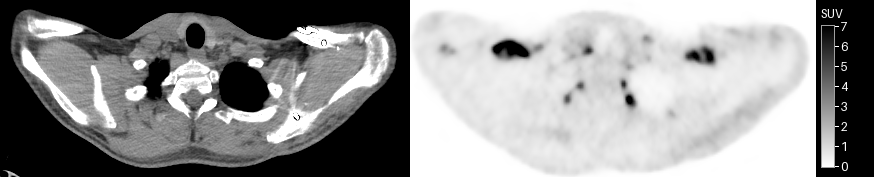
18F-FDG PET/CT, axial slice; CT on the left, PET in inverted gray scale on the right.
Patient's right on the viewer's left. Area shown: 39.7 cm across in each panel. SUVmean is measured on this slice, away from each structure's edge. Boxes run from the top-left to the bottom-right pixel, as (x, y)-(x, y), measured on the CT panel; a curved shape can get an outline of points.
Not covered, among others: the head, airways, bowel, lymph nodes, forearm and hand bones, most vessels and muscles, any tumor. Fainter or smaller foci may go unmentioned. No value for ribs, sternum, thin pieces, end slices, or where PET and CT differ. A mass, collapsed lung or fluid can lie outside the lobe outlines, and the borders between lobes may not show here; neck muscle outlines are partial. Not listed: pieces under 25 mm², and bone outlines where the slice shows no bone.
Level of the thoracic inlet.
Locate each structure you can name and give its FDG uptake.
| Structure | Location | Uptake |
|---|---|---|
| left upper lobe | (220, 64)-(267, 111) | SUVmean 0.3 |
| right upper lobe | (146, 61)-(167, 92) | - |
| left thyroid lobe | (200, 22)-(215, 48) | - |
| right thyroid lobe | (177, 21)-(189, 38) | - |
| left deep back muscles | (197, 114)-(228, 143) | SUVmean 0.9 |
| right deep back muscles | (153, 106)-(187, 141) | SUVmean 0.8 |
| left clavicle | (296, 27)-(363, 48) | SUVmean 1.1 |
| right clavicle | (30, 19)-(80, 36) | SUVmean 0.6 |
| left scapula | outline (374, 31) (386, 44) (385, 64) (376, 80) (351, 89) (327, 105) (303, 132) (278, 141) (269, 139) (268, 135) (290, 111) (306, 114) (327, 105) (362, 68) (367, 52) (365, 38) and (296, 75)-(303, 83) | SUVmean 0.7 |
| right scapula | outline (23, 50) (85, 114) (84, 123) (76, 120) (60, 104) (50, 87) (24, 64) and outline (92, 67) (100, 77) (102, 92) (114, 121) (111, 127) (106, 125) (105, 117) (94, 107) (95, 82) | - |
| vertebrae (parts of three levels) | (176, 60)-(208, 75) and (167, 77)-(215, 124) and (216, 111)-(230, 122) | SUVmean 1.3 |
| right ribs | (134, 61)-(146, 69) and (162, 73)-(176, 84) and (127, 85)-(151, 100) | - |
| left ribs | (248, 59)-(262, 67) and (210, 71)-(217, 80) and (267, 84)-(280, 97) and (231, 109)-(273, 120) | - |
There is a focus of increased uptake in the lower neck or upper chest, right of the midline (peak above SUV 7, the top of the scale), at (81, 39)-(132, 59). There is a focus of increased uptake in the lower neck or upper chest, left of the midline, next to the left upper lobe and the spine (peak above SUV 7, the top of the scale), at (215, 92)-(225, 108). There is a focus of increased uptake in the lower neck or upper chest, left of the midline (peak above SUV 7, the top of the scale), at (275, 45)-(305, 64). There is a focus of increased uptake in the lower neck or upper chest, right of the midline (peak SUV 6.0 in this picture), at (172, 44)-(183, 55). There is a focus of increased uptake in the lower neck or upper chest, left of the midline, next to the spine and the left upper lobe (peak SUV 5.9 in this picture), at (210, 80)-(216, 90). A focus of increased uptake lies in the lower neck or upper chest, right of the midline, next to the spine and a right rib, at (166, 83)-(173, 89); peak SUV 5.0 in this picture. At the edge of a vertebra, degenerative change or muscle can take up FDG; infection, inflammation or a tumor can look the same.